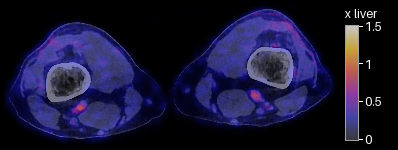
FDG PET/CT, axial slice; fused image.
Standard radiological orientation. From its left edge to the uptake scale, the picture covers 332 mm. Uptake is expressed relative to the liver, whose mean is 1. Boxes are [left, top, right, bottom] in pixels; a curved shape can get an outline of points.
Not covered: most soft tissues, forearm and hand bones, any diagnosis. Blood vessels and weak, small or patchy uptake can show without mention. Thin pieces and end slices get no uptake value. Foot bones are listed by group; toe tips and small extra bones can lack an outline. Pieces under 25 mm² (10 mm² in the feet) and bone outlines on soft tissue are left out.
Thigh level.
Left femur [247, 46, 293, 88]: mean uptake 0.1 times the liver's. Right femur, [45, 62, 91, 101], mean uptake 0.1 times the liver's.